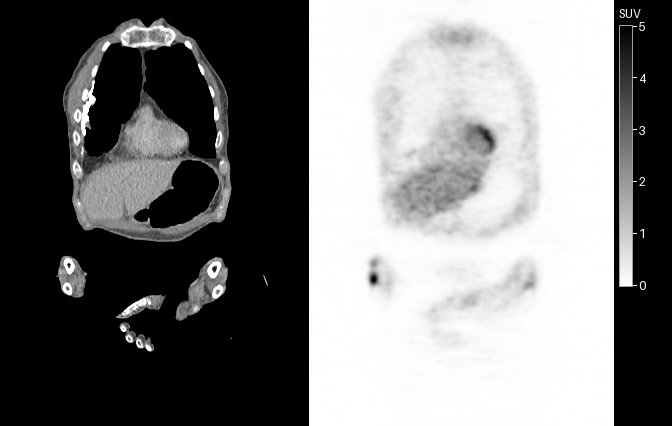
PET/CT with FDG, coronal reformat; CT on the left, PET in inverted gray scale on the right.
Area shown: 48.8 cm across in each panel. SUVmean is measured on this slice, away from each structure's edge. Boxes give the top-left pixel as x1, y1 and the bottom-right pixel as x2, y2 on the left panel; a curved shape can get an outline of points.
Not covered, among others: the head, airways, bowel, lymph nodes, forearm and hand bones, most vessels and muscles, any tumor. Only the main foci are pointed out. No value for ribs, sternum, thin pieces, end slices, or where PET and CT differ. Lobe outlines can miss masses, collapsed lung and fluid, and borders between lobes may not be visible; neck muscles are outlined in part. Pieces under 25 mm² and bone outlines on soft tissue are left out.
The plane lies in the front part of the trunk.
Liver, x1=82 y1=160 x2=180 y2=219, SUVmean about 1.9. Right middle lobe x1=85 y1=111 x2=128 y2=155: SUVmean about 0.3, well below the liver. Left upper lobe x1=145 y1=45 x2=215 y2=155: SUVmean about 0.4, well below the liver. Right upper lobe x1=89 y1=45 x2=141 y2=113: SUVmean about 0.3, well below the liver. The stomach is at x1=147 y1=158 x2=219 y2=226, SUVmean about 0.3, well below the liver. Myocardium at x1=161 y1=120 x2=189 y2=151. The left ventricle is at x1=169 y1=129 x2=184 y2=147, SUVmean about 3.2, above the liver. Right ventricle, x1=126 y1=105 x2=172 y2=155, SUVmean about 1.4, below the liver. Sternum: x1=126 y1=26 x2=171 y2=46. Right ribs: x1=102 y1=43 x2=109 y2=50 and x1=92 y1=68 x2=95 y2=76 and x1=82 y1=90 x2=89 y2=98 and x1=74 y1=111 x2=80 y2=121 and x1=73 y1=131 x2=79 y2=144 and x1=73 y1=161 x2=80 y2=172. Left ribs: x1=185 y1=41 x2=191 y2=48 and x1=198 y1=64 x2=203 y2=74 and x1=208 y1=86 x2=213 y2=97 and x1=214 y1=107 x2=217 y2=119 and x1=215 y1=131 x2=220 y2=147.
Focal uptake in or next to an elbow, forearm or hand, at x1=62 y1=276 x2=66 y2=282: peak over SUV 5, where the scale ends.